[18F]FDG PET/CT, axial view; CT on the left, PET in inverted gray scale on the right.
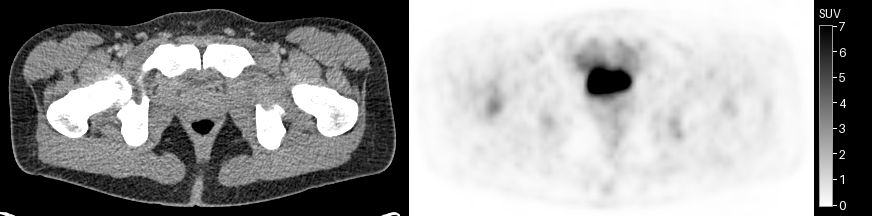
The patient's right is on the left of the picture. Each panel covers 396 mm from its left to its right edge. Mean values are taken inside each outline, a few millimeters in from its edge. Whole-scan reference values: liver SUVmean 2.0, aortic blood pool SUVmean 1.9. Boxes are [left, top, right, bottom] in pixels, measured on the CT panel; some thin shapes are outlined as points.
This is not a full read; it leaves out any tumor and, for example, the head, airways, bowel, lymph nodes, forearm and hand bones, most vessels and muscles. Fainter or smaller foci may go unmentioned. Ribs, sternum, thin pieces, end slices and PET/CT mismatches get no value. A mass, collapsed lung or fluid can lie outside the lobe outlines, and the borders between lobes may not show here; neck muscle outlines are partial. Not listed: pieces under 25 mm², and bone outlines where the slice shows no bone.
Pelvic level.
On this slice:
Bladder: [186, 73, 218, 85]
Right femoral vein: [121, 45, 128, 52]
Left gluteus maximus: [221, 137, 353, 186]; mean SUV 0.6
Right gluteus maximus: [41, 136, 180, 182]; mean SUV 0.5
Left iliopsoas muscle: [289, 51, 320, 79]; mean SUV 0.8
Right iliopsoas muscle: [80, 50, 111, 75]; mean SUV 0.8
Left pubis: [203, 45, 251, 76]; mean SUV 2.1
Left ischium: [255, 105, 285, 149]; mean SUV 1.4
Right pubis: [143, 43, 199, 76]; mean SUV 2.6
Right ischium: [118, 96, 148, 146]; mean SUV 1.2
Left femur: [290, 83, 357, 136]; mean SUV 0.7
Right femur: [47, 74, 131, 137]; mean SUV 1.3